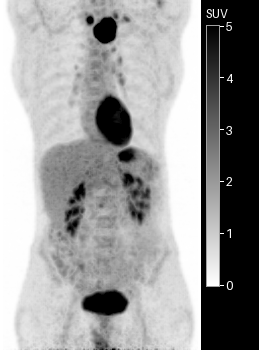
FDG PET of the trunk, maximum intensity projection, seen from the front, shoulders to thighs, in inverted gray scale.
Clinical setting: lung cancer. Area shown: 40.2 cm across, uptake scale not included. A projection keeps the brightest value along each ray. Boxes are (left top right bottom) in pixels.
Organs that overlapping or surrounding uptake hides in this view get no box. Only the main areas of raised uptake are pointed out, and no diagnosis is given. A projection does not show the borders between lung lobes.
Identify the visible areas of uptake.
[{"structure": "heart", "location": "(77 85 132 148)", "uptake": "peak over SUV 5, where the scale ends"}, {"structure": "liver", "location": "(38 137 149 230)", "uptake": "projected value about SUV 2.3"}, {"structure": "stomach", "location": "(109 146 154 180)", "uptake": "peak over SUV 5, where the scale ends"}, {"structure": "left kidney", "location": "(117 169 154 227)", "uptake": "peak over SUV 5, where the scale ends"}, {"structure": "right kidney", "location": "(60 173 90 242)", "uptake": "peak over SUV 5, where the scale ends"}, {"structure": "urinary bladder", "location": "(82 289 129 320)", "uptake": "peak over SUV 5, where the scale ends"}]
Increased uptake in the chest, left of the midline covers (92 16 117 44) (peak over SUV 5, where the scale ends). There is a focus of increased uptake over the right thyroid lobe (peak over SUV 5, where the scale ends), at (84 14 93 26). There is a focus of increased uptake in the lower neck or upper chest, left of the midline (peak SUV 4.0 in this picture), at (112 12 118 19).